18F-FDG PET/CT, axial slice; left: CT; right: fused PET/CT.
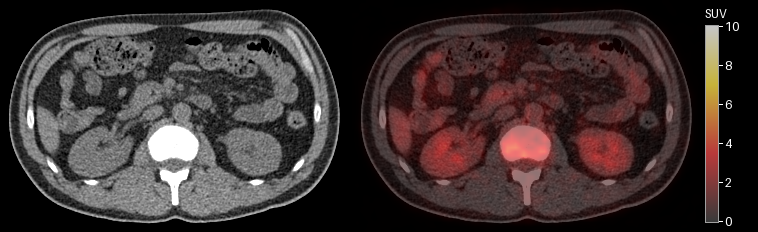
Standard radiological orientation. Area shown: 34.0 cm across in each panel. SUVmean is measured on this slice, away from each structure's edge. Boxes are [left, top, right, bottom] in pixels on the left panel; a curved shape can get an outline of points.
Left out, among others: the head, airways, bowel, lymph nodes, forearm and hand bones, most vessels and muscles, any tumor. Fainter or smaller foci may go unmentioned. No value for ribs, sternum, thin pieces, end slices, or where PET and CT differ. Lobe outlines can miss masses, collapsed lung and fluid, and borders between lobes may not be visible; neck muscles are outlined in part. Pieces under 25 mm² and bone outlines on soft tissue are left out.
Abdominal level.
The left kidney is at [227, 128, 281, 174], mean SUV 2.4. Right kidney [68, 128, 132, 176]: mean SUV 2.4. The liver is at [37, 106, 58, 151], mean SUV 1.9. Pancreas [131, 81, 166, 105]: mean SUV 1.8. Aorta [173, 103, 190, 120]: mean SUV 1.5. IVC: [142, 105, 163, 119]. The left paraspinal muscles are at [182, 177, 261, 211], mean SUV 0.5. Right paraspinal muscles, [77, 178, 169, 213], mean SUV 0.4. Left psoas muscle at [199, 137, 213, 164]. Right psoas muscle, [134, 143, 147, 165], mean SUV 0.5. Vertebra: [148, 126, 197, 161] and [160, 171, 187, 204]. Right ribs: [28, 108, 33, 127] and [48, 160, 56, 171] and [83, 180, 95, 184]. Left ribs at [314, 105, 320, 120] and [294, 160, 303, 170] and [251, 180, 263, 184].